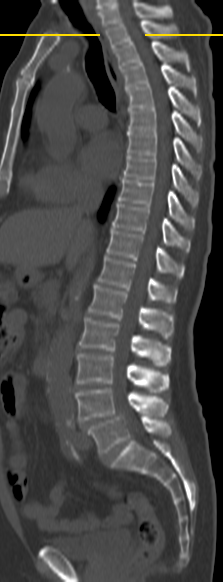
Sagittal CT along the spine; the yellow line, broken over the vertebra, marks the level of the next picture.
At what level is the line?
Level: T2.
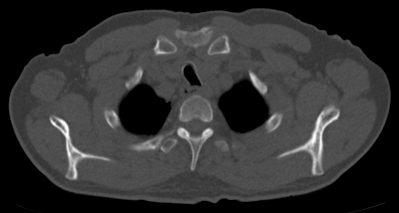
Axial CT, bone window.
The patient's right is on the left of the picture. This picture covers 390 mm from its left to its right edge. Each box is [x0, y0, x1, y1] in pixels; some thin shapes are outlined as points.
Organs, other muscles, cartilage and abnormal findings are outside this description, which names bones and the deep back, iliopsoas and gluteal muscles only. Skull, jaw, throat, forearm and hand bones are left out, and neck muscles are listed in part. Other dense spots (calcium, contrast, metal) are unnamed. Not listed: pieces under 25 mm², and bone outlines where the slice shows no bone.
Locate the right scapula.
Outline 52,115 67,123 72,141 80,150 106,159 83,159 77,165 77,177 68,178 65,139 50,122.
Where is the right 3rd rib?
At [133, 134, 166, 149].
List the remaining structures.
Right 2nd rib: [105, 110, 118, 128]
Right 1st rib: [125, 69, 141, 88]
Left 1st rib: [250, 72, 266, 94]
Right deep back muscles: [159, 142, 189, 169]
Part of T3: [161, 138, 177, 151] and [216, 141, 226, 149] and [178, 127, 186, 132]
Right clavicle: [151, 35, 177, 55]
Left 2nd rib: [265, 113, 281, 132]
Left clavicle: [207, 32, 231, 54]
Left scapula: outline 329,103 334,103 340,113 323,131 322,172 313,174 308,153 300,151 281,156 306,140 316,117
Left deep back muscles: [201, 144, 229, 169]
Sternum: [172, 27, 216, 46]
T2 vertebra: [179, 95, 212, 121] and outline 210,130 212,134 201,144 194,169 190,169 192,149 189,141 178,133 188,132 192,136 200,136 202,132